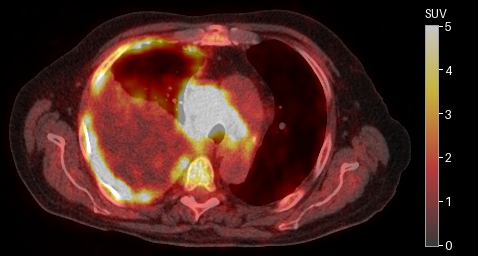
FDG PET/CT, transverse slice; PET fused with CT.
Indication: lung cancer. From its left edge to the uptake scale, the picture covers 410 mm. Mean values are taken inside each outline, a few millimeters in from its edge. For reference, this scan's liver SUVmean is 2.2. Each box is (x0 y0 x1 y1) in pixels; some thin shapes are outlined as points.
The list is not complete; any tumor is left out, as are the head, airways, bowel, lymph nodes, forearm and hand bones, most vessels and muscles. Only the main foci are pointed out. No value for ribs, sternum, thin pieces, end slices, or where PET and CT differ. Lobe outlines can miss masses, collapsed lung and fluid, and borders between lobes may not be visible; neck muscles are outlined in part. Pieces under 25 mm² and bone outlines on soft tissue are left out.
Thoracic level.
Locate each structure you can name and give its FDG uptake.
On this slice:
Left lower lobe: (229 171 298 204); SUVmean about 0.7, well below the liver
Left upper lobe: (248 41 325 183); SUVmean about 0.5, well below the liver
Aorta: (222 74 262 140) and (220 144 251 183); SUVmean about 1.5, below the liver
Left deep back muscles: (203 207 236 226); SUVmean about 0.8
Right deep back muscles: (162 205 193 224); SUVmean about 0.8
Left scapula: outline 344,163 357,163 357,167 343,174 342,183 335,194 321,205 307,209 298,220 297,227 293,227 291,223 279,227 282,223 294,221 305,209 330,195 339,184 341,166
Right scapula: outline 48,134 60,136 64,140 63,162 66,170 73,180 90,194 94,202 107,212 95,211 88,194 70,180 61,164 61,150 48,138
Sternum: (197 25 234 45)
Vertebra: (184 158 214 191) and outline 184,196 192,198 197,204 206,203 213,198 217,199 219,203 210,206 195,218 195,212 180,202
Right ribs: (91 47 127 84) and (80 122 90 158) and (98 181 124 206)
Left ribs: outline 300,51 304,51 324,74 330,91 328,100 320,79 and (314 138 330 178) and (274 191 302 210)
Increased uptake in the chest, right of the midline, next to a right rib covers (82 114 153 203) (peak over SUV 5, where the scale ends). Increased uptake in the chest, near the midline, next to the aorta covers (175 78 246 159) (peak over SUV 5, where the scale ends). There is a focus of increased uptake at the edge of the spine (peak over SUV 5, where the scale ends), at (172 156 207 183). Focal uptake in the chest, right of the midline, next to a right rib, at (92 70 109 93): peak over SUV 5, where the scale ends. There is a focus of increased uptake in the chest, right of the midline, next to a right rib (peak over SUV 5, where the scale ends), at (118 38 165 57). A focus of increased uptake lies in the chest, near the midline, at (184 46 201 57); peak SUV 4.8 in this picture. At the edge of a vertebra, degenerative change or muscle can take up FDG; infection, inflammation or a tumor can look the same.